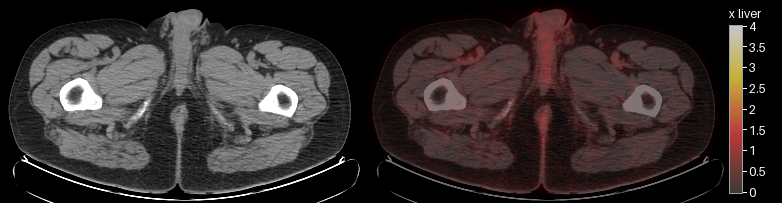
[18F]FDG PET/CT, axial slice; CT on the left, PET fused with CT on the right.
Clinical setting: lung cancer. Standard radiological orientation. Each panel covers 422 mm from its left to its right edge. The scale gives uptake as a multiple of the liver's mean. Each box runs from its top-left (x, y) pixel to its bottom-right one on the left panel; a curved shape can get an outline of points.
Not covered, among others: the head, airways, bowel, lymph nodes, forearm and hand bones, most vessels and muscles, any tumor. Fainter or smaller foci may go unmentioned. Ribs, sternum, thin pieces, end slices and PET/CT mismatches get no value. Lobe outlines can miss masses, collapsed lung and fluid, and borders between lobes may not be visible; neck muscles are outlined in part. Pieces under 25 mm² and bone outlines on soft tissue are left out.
Level of the upper thighs, below the pelvic bones.
The left gluteus maximus is at (210, 130) to (306, 171), mean uptake 0.2 times the liver's. Right gluteus maximus, (50, 127) to (146, 168), mean uptake 0.2 times the liver's. Right ischium: (136, 108) to (144, 117). Left femur (259, 84) to (297, 116): mean uptake 0.2 times the liver's. The right femur is at (59, 78) to (101, 110), mean uptake 0.2 times the liver's.